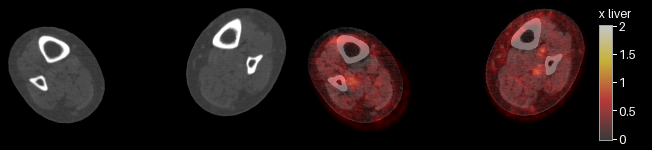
PET/CT with FDG, transverse slice (bone window); left: CT; right: fused PET/CT.
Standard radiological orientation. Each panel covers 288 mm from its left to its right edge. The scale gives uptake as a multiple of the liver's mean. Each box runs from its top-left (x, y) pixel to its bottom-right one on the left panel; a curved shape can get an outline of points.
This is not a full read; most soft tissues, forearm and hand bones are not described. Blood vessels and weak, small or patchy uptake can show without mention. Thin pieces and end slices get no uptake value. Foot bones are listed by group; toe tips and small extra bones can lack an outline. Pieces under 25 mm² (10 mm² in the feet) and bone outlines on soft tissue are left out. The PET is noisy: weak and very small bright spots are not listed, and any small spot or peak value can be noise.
Lower legs.
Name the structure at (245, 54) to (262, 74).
Left fibula.
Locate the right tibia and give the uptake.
At (37, 35) to (69, 63); mean uptake 0.2 times the liver's.
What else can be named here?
Right fibula: (29, 75) to (47, 91)
Left tibia: (212, 18) to (242, 50); mean uptake 0.1 times the liver's